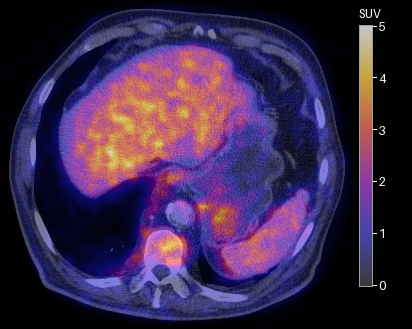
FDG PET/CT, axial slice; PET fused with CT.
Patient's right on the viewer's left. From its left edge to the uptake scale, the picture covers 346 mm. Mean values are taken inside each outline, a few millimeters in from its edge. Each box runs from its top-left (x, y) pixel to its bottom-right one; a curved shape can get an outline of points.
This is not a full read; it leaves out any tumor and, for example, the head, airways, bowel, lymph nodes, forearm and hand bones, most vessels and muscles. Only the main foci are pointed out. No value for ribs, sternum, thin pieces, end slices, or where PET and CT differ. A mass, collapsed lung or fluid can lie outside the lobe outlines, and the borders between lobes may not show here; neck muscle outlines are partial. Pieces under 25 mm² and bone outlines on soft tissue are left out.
Lower chest and upper abdomen.
Liver, (61, 45) to (237, 193), mean SUV 2.8. Lower lobe of the left lung at outline (201, 250) (201, 255) (214, 273) (225, 279) (244, 281) (233, 285) (216, 285) (204, 281) (199, 265) and (253, 270) to (270, 279). Lower lobe of the right lung, (34, 106) to (153, 275), mean SUV 0.4. Middle lobe of the right lung outline (110, 42) (113, 42) (101, 52) (83, 81) (66, 94) (60, 107) (44, 113) (62, 74) (84, 54): mean SUV 0.3. The spleen is at (222, 189) to (307, 275), mean SUV 2.2. The stomach with its contents is at (187, 82) to (283, 245), mean SUV 1.4; in or next to it: SUV up to 4.1 here. Aorta (167, 200) to (193, 225): mean SUV 1.3. IVC at (136, 160) to (149, 170). Left paraspinal muscles (162, 290) to (210, 310): mean SUV 0.6. Right paraspinal muscles (110, 286) to (152, 304): mean SUV 0.6. Vertebrae (parts of two levels) (130, 230) to (187, 296) and (154, 288) to (160, 305): mean SUV 2.6. Right ribs at (84, 45) to (90, 51) and (39, 80) to (53, 104) and (31, 139) to (35, 165) and (36, 213) to (55, 253) and (87, 277) to (120, 286). Left ribs at (315, 99) to (323, 127) and (319, 160) to (326, 182) and (291, 223) to (312, 256) and (181, 268) to (185, 276) and (198, 283) to (244, 301).